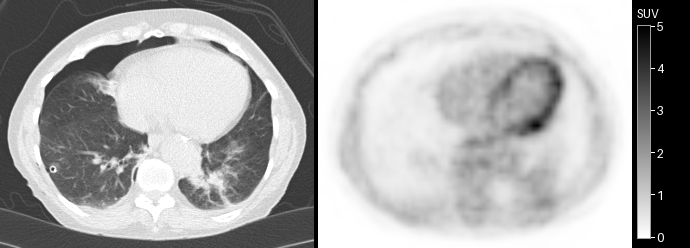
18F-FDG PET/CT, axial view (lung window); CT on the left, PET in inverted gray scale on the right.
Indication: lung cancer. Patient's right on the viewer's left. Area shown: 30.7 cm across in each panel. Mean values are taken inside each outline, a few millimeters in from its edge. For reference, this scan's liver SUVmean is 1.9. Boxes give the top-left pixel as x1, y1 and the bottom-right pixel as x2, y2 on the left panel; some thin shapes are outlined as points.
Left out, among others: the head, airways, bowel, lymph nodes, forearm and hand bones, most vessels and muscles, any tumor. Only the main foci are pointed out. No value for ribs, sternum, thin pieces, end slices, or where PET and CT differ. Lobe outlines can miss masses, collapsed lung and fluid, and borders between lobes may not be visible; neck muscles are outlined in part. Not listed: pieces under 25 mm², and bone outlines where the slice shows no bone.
The slice passes through the chest.
Left lower lobe, x1=200 y1=132 x2=270 y2=203 and x1=179 y1=177 x2=224 y2=210, SUVmean about 0.8, below the liver. The right lower lobe is at x1=39 y1=116 x2=147 y2=208, SUVmean about 0.5, well below the liver. The right middle lobe is at outline 150,37 173,37 175,41 134,51 116,63 106,91 115,100 118,115 74,122 40,133 39,116 45,86 57,72 68,63 83,59 97,46 120,45 133,40 143,42, SUVmean about 0.3, well below the liver. Left upper lobe, outline 210,40 244,60 263,82 270,96 270,138 266,131 228,135 250,101 250,76 237,59 213,47, SUVmean about 0.4, well below the liver. Myocardium, outline 216,57 226,57 243,68 247,80 246,99 237,118 221,133 202,138 194,135 190,128 210,128 227,115 238,98 236,71 227,64 213,65 178,99 172,111 168,108 168,100 194,69, SUVmean about 2.9, above the liver. Left atrium at x1=173 y1=116 x2=186 y2=127. Right atrium x1=116 y1=68 x2=167 y2=127: SUVmean about 1.4, below the liver. Left ventricle x1=173 y1=65 x2=238 y2=128: SUVmean about 2.0, similar to the liver. The right ventricle is at x1=141 y1=48 x2=216 y2=101, SUVmean about 1.4, below the liver. The aorta is at x1=162 y1=137 x2=200 y2=173, SUVmean about 1.6, below the liver. The inferior vena cava is at x1=134 y1=125 x2=147 y2=130. Left deep back muscles x1=161 y1=209 x2=206 y2=228: SUVmean about 1.0. Right deep back muscles, x1=105 y1=209 x2=150 y2=225, SUVmean about 1.0. Sternum: x1=146 y1=30 x2=161 y2=37. The vertebrae (parts of two levels) are at x1=139 y1=160 x2=164 y2=173 and x1=154 y1=183 x2=170 y2=190 and x1=137 y1=196 x2=147 y2=201 and x1=159 y1=196 x2=172 y2=201 and x1=136 y1=202 x2=173 y2=219. Right ribs: x1=68 y1=49 x2=83 y2=59 and x1=40 y1=72 x2=52 y2=85 and x1=33 y1=108 x2=39 y2=124 and x1=34 y1=146 x2=41 y2=164 and x1=59 y1=196 x2=87 y2=215. Left ribs: x1=228 y1=43 x2=247 y2=59 and x1=265 y1=82 x2=277 y2=98 and x1=273 y1=117 x2=277 y2=138 and x1=264 y1=160 x2=272 y2=179 and x1=213 y1=211 x2=238 y2=221.